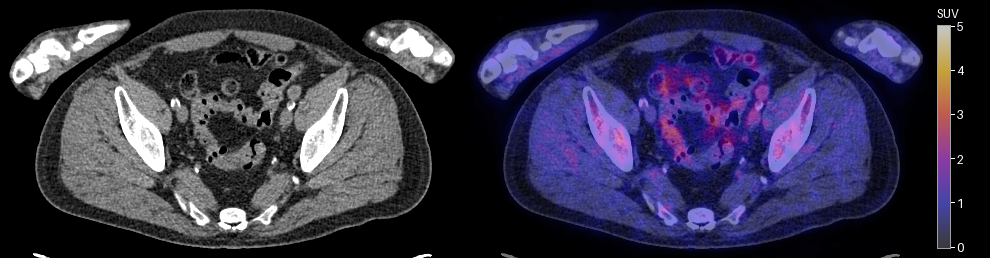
PET/CT with FDG, axial view; CT on the left, PET fused with CT on the right.
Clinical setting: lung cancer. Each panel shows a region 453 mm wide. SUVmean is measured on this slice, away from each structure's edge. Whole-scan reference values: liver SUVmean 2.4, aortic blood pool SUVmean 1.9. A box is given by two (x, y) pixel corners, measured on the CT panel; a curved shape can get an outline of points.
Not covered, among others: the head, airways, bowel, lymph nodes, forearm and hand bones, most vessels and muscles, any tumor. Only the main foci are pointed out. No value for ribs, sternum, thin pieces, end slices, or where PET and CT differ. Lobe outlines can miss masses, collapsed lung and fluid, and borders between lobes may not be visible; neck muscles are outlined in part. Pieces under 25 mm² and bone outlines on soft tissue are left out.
Pelvic level.
Left external iliac artery: (289, 85)-(300, 98) and (288, 100)-(294, 109). Right external iliac artery: (171, 97)-(179, 107). Left external iliac vein: (280, 108)-(291, 126). Right external iliac vein: (175, 105)-(188, 121). Left gluteus maximus outline (389, 173) (393, 174) (394, 187) (382, 198) (306, 219) (284, 232) (277, 232) (272, 227) (275, 219) (320, 191) (350, 184) (363, 177): SUVmean 0.6. The right gluteus maximus is at outline (66, 167) (107, 177) (160, 197) (187, 216) (190, 230) (181, 232) (81, 198) (64, 181), SUVmean 0.8. The left gluteus medius is at (312, 88)-(399, 186), SUVmean 0.9. Right gluteus medius, (63, 93)-(142, 179), SUVmean 1.1. The left gluteus minimus is at outline (357, 88) (367, 90) (361, 129) (344, 153) (328, 161) (329, 153) (342, 139) (348, 126) (349, 100), SUVmean 0.9. The right gluteus minimus is at outline (101, 85) (110, 88) (117, 129) (134, 148) (142, 164) (123, 155) (104, 135) (98, 119) (98, 88), SUVmean 1.0. The left iliopsoas is at (295, 68)-(345, 127), SUVmean 1.0. Right iliopsoas, (117, 71)-(170, 127), SUVmean 0.8. The left ilium is at (300, 88)-(347, 172), SUVmean 1.6. Right ilium, (115, 87)-(164, 170), SUVmean 1.6. The sacrum is at (218, 208)-(247, 229) and (189, 204)-(208, 224) and (254, 205)-(276, 223), SUVmean 1.1.